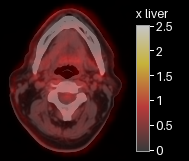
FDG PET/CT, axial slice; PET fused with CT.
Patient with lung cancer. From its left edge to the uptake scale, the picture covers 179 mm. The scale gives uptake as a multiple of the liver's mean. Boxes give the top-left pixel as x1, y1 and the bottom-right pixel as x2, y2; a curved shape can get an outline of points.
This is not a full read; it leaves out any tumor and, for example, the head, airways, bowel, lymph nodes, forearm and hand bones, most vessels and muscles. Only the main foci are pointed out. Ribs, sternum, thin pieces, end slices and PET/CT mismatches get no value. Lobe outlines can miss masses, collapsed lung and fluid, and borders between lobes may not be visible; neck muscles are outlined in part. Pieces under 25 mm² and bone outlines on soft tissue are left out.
Level of the upper cervical spine.
| Structure | Location |
|---|---|
| cervical vertebrae (parts of two levels) | x1=48 y1=81 x2=79 y2=101 and x1=77 y1=93 x2=85 y2=98 and x1=52 y1=97 x2=84 y2=119 |